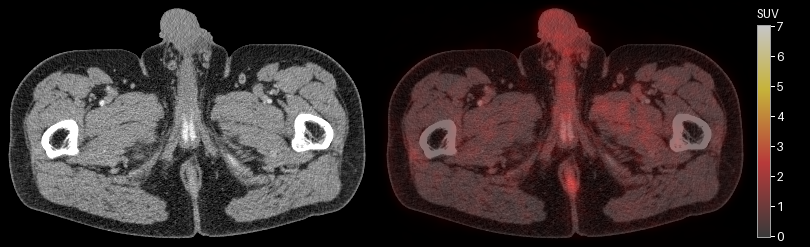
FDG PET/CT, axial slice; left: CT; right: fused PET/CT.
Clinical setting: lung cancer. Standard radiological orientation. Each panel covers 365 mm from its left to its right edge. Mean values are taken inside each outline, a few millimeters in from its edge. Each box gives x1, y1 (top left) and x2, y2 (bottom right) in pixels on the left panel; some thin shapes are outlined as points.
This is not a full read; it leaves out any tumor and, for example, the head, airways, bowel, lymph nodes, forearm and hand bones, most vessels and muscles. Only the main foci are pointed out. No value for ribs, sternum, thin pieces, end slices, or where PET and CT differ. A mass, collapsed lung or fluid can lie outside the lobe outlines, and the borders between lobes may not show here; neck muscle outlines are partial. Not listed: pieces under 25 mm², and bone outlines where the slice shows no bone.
Pelvic level.
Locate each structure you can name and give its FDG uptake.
The left gluteus maximus is at x1=229 y1=159 x2=338 y2=219, mean SUV 0.6. The right gluteus maximus is at x1=37 y1=165 x2=164 y2=221, mean SUV 0.5. Left ischiopubic ramus and ischium: x1=226 y1=154 x2=239 y2=168. Left femur, x1=292 y1=113 x2=333 y2=151, mean SUV 0.5. Right femur, x1=41 y1=119 x2=78 y2=157, mean SUV 0.4.